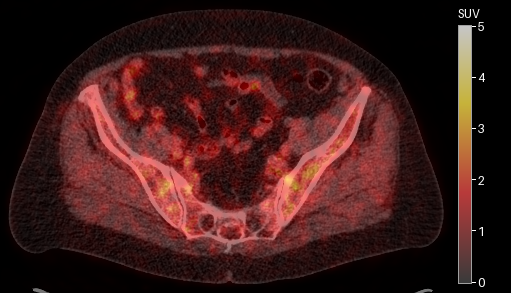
PET/CT with FDG, axial view; fused image.
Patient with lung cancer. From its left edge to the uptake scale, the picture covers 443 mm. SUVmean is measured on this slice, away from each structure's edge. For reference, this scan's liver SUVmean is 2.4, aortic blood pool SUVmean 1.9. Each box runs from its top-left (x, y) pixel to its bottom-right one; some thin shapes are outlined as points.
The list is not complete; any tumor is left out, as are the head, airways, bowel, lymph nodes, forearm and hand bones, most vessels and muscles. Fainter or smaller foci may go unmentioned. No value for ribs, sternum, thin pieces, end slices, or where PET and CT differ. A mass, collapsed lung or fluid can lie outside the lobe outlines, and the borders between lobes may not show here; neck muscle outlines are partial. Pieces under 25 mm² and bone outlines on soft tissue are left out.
Pelvic level.
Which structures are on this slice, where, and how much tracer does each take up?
The left iliac artery is at (285, 118) to (293, 126). Right iliac artery: (172, 136) to (180, 145). Left iliac vein: (280, 141) to (291, 155). Right iliac vein: (171, 146) to (182, 157). Left deep back muscles: (245, 243) to (259, 251). Right deep back muscles: (198, 238) to (222, 249). Left gluteus maximus, outline (371, 190) (381, 190) (384, 196) (385, 212) (379, 219) (318, 235) (290, 248) (278, 248) (278, 240) (289, 230) (318, 213) (341, 206), SUVmean 0.9. Right gluteus maximus, outline (71, 189) (99, 196) (149, 220) (173, 227) (184, 240) (184, 248) (169, 248) (139, 235) (84, 219) (66, 203) (64, 196), SUVmean 0.8. Left gluteus medius, (314, 110) to (394, 206), SUVmean 1.0. Right gluteus medius (60, 121) to (148, 206): SUVmean 1.0. The left gluteus minimus is at outline (371, 98) (379, 104) (379, 112) (367, 145) (346, 160) (346, 153) (360, 128) (363, 107), SUVmean 0.8. The right gluteus minimus is at outline (80, 109) (88, 110) (99, 137) (127, 168) (121, 168) (95, 151) (81, 122), SUVmean 1.0. Left iliopsoas (288, 89) to (357, 151): SUVmean 0.9. The right iliopsoas is at (109, 109) to (170, 158), SUVmean 0.9. Left ilium outline (363, 87) (368, 87) (370, 92) (353, 140) (325, 167) (299, 209) (285, 225) (281, 225) (278, 201) (286, 176) (297, 166) (301, 156) (324, 143) (335, 131): SUVmean 1.9. Right ilium, outline (92, 84) (96, 84) (100, 100) (123, 142) (170, 170) (174, 192) (182, 207) (180, 222) (176, 225) (171, 225) (158, 212) (135, 170) (98, 134) (91, 107) (78, 98), SUVmean 1.8. Sacrum, outline (172, 173) (185, 179) (191, 194) (200, 203) (211, 204) (223, 212) (248, 209) (245, 210) (245, 226) (252, 232) (260, 229) (266, 219) (258, 204) (272, 197) (282, 179) (276, 203) (279, 231) (274, 239) (232, 243) (228, 251) (225, 251) (224, 243) (208, 235) (188, 239) (181, 229) (185, 209), SUVmean 1.4.